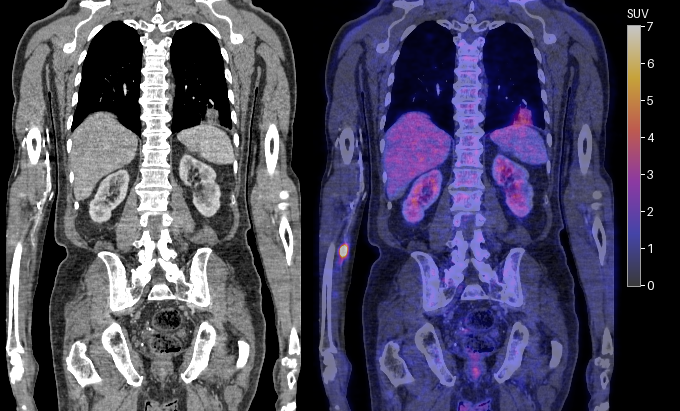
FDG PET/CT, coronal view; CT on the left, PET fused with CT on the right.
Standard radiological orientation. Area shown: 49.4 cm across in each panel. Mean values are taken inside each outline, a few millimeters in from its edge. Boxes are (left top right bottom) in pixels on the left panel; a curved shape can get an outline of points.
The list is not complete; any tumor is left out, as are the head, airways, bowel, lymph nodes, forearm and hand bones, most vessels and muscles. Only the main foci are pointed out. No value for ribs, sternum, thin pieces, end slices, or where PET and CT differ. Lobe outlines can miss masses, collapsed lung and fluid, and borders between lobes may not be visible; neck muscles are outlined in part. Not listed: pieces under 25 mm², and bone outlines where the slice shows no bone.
The plane lies in the back part of the trunk.
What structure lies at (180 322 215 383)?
Left hip bone, SUVmean 1.2.
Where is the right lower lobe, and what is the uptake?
At (71 35 141 135); SUVmean 0.5, well below the liver.
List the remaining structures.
Left gluteus medius: (208 256 236 319); SUVmean 0.7
Left scapula: outline 196,0 220,0 213,1 211,8 215,10 216,14 228,17 231,22 231,30 239,33 242,37 240,43 232,43 230,40 230,25 225,18 216,15 203,1; SUVmean 1.0
Right humerus: (26 127 40 163); SUVmean 0.5
Left psoas: (170 176 192 228); SUVmean 0.8
Right ribs: (124 19 137 28) and (87 26 101 40) and (140 35 146 45) and (79 51 85 63) and (74 73 80 85) and (72 93 76 105) and (67 116 72 128) and (67 140 70 152) and (70 172 72 182) and (74 202 78 208)
Left ilium: (190 247 210 306); SUVmean 1.4
Right kidney: (89 170 128 222); SUVmean 2.6, similar to the liver
Left deep back muscles: (161 3 178 20); SUVmean 0.9
Liver: (71 112 137 199); SUVmean 2.3
Spleen: (177 124 233 163); SUVmean 1.9, below the liver
Right gluteus maximus: (68 316 73 324)
Right psoas: (117 187 137 248); SUVmean 0.8
Aorta: (170 82 175 92)
Vertebrae (parts of 16 levels): (156 1 160 10) and (152 13 163 21) and (140 20 153 30) and (158 21 175 30) and (145 39 165 55) and (142 57 165 70) and (140 71 165 85) and (140 86 167 100) and (140 102 167 115) and (141 117 169 132) and (143 132 169 148) and (142 150 168 166) and (136 169 170 186) and (136 191 168 209) and (140 212 151 225) and (163 214 171 224) and (158 229 171 259) and (133 230 153 261) and (170 249 176 258) and (138 250 154 271) and (159 258 172 270); SUVmean 1.7
Right deep back muscles: (135 1 154 20); SUVmean 0.9
Right gluteus medius: (68 258 107 343); SUVmean 0.6
Left femur: (236 340 248 367)
Left ribs: (176 20 189 28) and (206 24 219 38) and (165 36 170 46) and (221 48 228 62) and (225 69 231 83) and (229 90 233 103) and (232 112 235 123) and (234 134 238 145) and (234 161 236 171) and (232 196 234 203)
Right upper lobe: (83 21 137 65); SUVmean 0.4, well below the liver
Right ilium, acetabulum and ischium: (101 322 142 385); SUVmean 0.9
Left lower lobe: (170 22 231 131); SUVmean 0.6, well below the liver
Left gluteus maximus: (234 289 251 338) and (226 382 240 407); SUVmean 0.6
Sacrum: (126 269 149 306) and (166 267 192 301) and (148 284 173 298); SUVmean 1.2
Right ilium: (97 251 128 310); SUVmean 1.3
Right scapula: outline 85,0 108,0 109,2 107,5 96,9 89,19 78,26 74,48 68,53 63,50 65,44 73,40 77,24 91,13 88,8 80,5 80,2; SUVmean 0.8
Left kidney: (179 154 219 216); SUVmean 2.1, similar to the liver
Right femur: (66 341 100 386); SUVmean 0.5
Left humerus: (265 124 278 173) and (280 191 287 198); SUVmean 0.6
Focal uptake in or next to an elbow, forearm or hand, at (26 244 34 257): peak above SUV 7, the top of the scale.